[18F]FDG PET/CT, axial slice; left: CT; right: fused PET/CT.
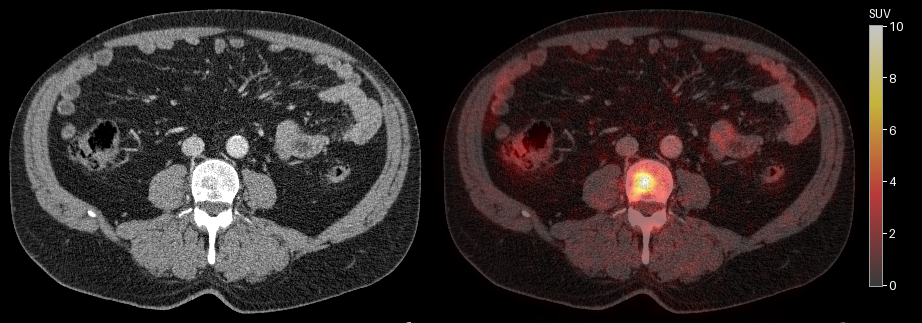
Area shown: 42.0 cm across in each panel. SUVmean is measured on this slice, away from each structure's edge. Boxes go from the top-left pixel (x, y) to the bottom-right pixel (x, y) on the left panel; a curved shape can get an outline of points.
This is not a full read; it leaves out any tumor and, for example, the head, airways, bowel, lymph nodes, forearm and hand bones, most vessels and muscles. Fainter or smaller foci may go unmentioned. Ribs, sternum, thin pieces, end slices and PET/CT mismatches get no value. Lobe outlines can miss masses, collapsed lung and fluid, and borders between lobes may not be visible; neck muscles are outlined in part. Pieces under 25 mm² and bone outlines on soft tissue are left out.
The slice passes through the abdomen.
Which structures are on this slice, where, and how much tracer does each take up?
Aorta, (225, 135) to (248, 157), SUVmean 1.9. The inferior vena cava is at (182, 135) to (203, 154), SUVmean 1.2. Left deep back muscles, (219, 224) to (284, 279), SUVmean 0.9. Right deep back muscles (135, 224) to (204, 276): SUVmean 0.8. Left psoas, (242, 171) to (274, 210), SUVmean 0.9. The right psoas is at (152, 166) to (184, 208), SUVmean 1.0. Vertebra (191, 160) to (238, 202) and outline (196, 210) (210, 217) (230, 211) (229, 224) (224, 227) (219, 225) (216, 229) (213, 262) (208, 262) (208, 229) (204, 224) (197, 224): overlapped by the focus.
A focus of increased uptake lies in the spine, at (196, 166) to (229, 201); peak above SUV 10, the top of the scale.